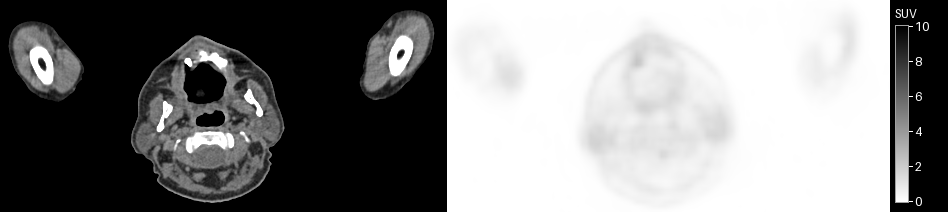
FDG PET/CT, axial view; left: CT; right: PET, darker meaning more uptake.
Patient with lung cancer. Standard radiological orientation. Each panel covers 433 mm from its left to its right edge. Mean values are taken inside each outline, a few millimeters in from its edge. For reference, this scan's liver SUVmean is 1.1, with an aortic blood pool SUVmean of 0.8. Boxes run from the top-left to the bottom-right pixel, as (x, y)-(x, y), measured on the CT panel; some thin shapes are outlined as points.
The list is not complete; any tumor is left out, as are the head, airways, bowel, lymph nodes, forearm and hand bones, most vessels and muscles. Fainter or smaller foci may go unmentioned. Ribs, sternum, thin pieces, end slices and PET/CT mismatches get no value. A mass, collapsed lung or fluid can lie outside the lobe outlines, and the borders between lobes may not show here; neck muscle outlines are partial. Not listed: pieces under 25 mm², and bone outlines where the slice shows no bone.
Level of the upper cervical spine.
On this slice:
- Left humerus: (389, 35)-(412, 76); SUVmean 0.8
- Right humerus: (30, 45)-(53, 84); SUVmean 0.4
- Cervical vertebrae (parts of two levels): (241, 132)-(249, 142) and (193, 132)-(226, 146) and (227, 133)-(234, 146) and (187, 138)-(192, 151)